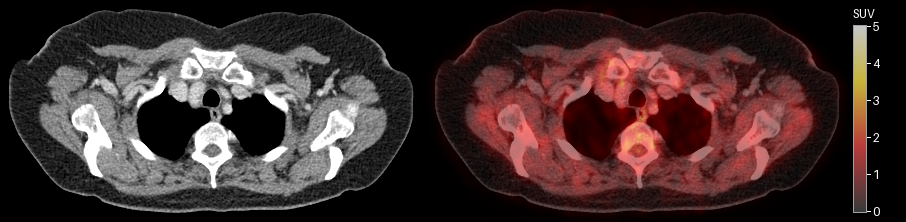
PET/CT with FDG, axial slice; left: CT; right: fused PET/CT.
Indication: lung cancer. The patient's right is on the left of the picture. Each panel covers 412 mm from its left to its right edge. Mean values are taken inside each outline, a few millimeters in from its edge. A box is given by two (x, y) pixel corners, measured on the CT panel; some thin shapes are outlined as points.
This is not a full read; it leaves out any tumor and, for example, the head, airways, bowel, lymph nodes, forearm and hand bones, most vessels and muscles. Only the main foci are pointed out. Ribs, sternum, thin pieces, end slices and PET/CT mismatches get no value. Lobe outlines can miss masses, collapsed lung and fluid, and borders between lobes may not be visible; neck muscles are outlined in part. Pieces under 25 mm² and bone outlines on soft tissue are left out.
Lower neck and top of the chest.
Anatomy and uptake:
- Left upper lobe: (223, 95)-(284, 153); SUVmean 0.7
- Right upper lobe: (138, 92)-(208, 158); SUVmean 0.6
- Left deep back muscles: (218, 160)-(245, 182); SUVmean 0.8
- Right deep back muscles: (178, 162)-(208, 182); SUVmean 0.8
- Left clavicle: (223, 61)-(253, 84); SUVmean 1.3
- Right clavicle: (180, 56)-(202, 78); SUVmean 1.7
- Left humerus: (341, 102)-(358, 121)
- Left scapula: (310, 110)-(353, 178); SUVmean 1.2
- Right scapula: (72, 104)-(111, 176); SUVmean 1.2
- Sternum: (190, 48)-(236, 68)
- Vertebra: (192, 123)-(231, 187); SUVmean 2.0
- Right ribs: (137, 80)-(164, 107) and (132, 140)-(154, 159)
- Left ribs: (266, 92)-(286, 111) and (263, 148)-(285, 161)